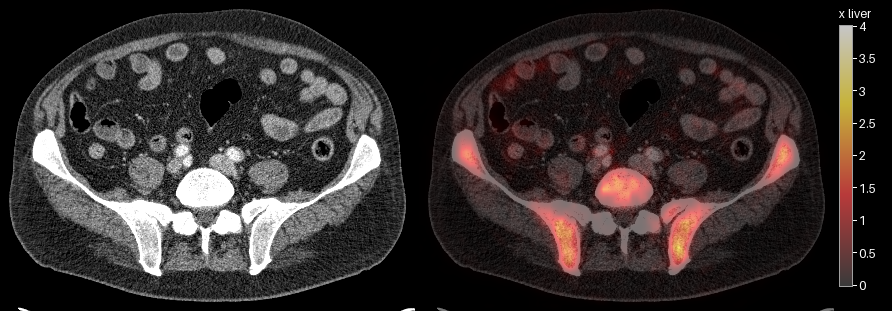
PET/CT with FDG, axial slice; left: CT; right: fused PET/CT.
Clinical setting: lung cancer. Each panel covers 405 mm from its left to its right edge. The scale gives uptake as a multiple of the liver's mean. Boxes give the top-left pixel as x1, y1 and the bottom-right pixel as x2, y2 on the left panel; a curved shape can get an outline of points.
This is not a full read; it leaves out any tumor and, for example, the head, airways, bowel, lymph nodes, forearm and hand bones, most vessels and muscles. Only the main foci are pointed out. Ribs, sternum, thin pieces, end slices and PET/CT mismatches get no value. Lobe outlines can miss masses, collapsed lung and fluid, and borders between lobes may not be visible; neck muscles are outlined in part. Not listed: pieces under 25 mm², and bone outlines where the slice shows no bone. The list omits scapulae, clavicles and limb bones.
Pelvic level.
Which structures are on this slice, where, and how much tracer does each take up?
On this slice:
Left iliac artery: x1=226 y1=147 x2=242 y2=161
Right iliac artery: x1=176 y1=145 x2=189 y2=155
Left iliac vein: x1=210 y1=154 x2=235 y2=173; mean uptake 0.3 times the liver's
Right iliac vein: x1=166 y1=157 x2=181 y2=173
Left deep back muscles: x1=213 y1=238 x2=245 y2=270; mean uptake 0.1 times the liver's
Right deep back muscles: x1=165 y1=236 x2=201 y2=269; mean uptake 0.1 times the liver's
Left gluteus maximus: x1=285 y1=250 x2=310 y2=263
Right gluteus maximus: x1=89 y1=242 x2=130 y2=266; mean uptake 0.1 times the liver's
Left gluteus medius: outline 368,173 373,174 372,187 344,220 325,227 309,240 277,249 277,236 296,214 344,190; mean uptake 0.1 times the liver's
Right gluteus medius: outline 39,171 47,171 89,204 118,217 132,233 135,246 132,249 120,246 57,212 40,184; mean uptake 0.1 times the liver's
Left psoas: x1=248 y1=161 x2=285 y2=189; mean uptake 0.2 times the liver's
Left iliacus: x1=283 y1=190 x2=312 y2=200 and x1=339 y1=153 x2=352 y2=176
Right psoas: x1=131 y1=156 x2=162 y2=189; mean uptake 0.2 times the liver's
Right iliacus: x1=108 y1=190 x2=127 y2=200
Left hip bone: outline 362,136 375,142 378,166 353,183 291,213 273,234 269,263 259,272 251,273 251,230 270,199 282,204 301,204 338,184 350,169; mean uptake 1.6 times the liver's
Right hip bone: outline 45,130 52,131 68,172 86,188 106,201 126,204 141,201 139,206 158,227 161,248 159,275 148,272 140,263 136,236 119,213 34,160 34,142; mean uptake 1.4 times the liver's
Sacrum: x1=140 y1=201 x2=192 y2=226 and x1=242 y1=199 x2=269 y2=223 and x1=222 y1=211 x2=239 y2=224; mean uptake 0.6 times the liver's
Vertebra: x1=176 y1=168 x2=233 y2=206 and outline 219,216 224,219 225,227 229,230 220,233 211,229 207,241 207,252 205,252 202,247 202,228 212,228 and x1=180 y1=221 x2=196 y2=233; mean uptake 1.5 times the liver's